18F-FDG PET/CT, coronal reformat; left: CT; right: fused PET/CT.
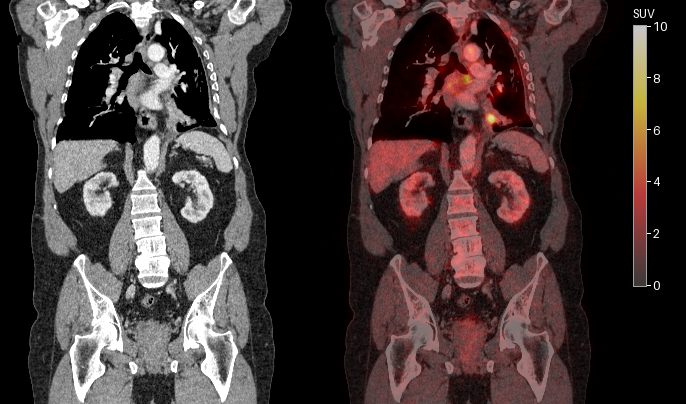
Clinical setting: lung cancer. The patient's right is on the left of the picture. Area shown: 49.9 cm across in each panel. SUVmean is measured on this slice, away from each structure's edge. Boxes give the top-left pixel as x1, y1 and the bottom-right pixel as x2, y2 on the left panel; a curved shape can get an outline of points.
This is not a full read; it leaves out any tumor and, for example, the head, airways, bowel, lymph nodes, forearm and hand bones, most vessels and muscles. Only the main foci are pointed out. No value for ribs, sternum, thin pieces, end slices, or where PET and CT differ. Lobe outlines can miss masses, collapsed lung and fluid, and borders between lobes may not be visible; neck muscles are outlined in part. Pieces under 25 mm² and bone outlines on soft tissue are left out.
The plane lies in the back part of the trunk.
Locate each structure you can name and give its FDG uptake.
| Structure | Location | Uptake |
|---|---|---|
| left adrenal | x1=171 y1=150 x2=176 y2=155 | - |
| right adrenal | x1=115 y1=145 x2=119 y2=149 | - |
| left kidney | x1=171 y1=170 x2=212 y2=221 | mean SUV 2.7 |
| right kidney | x1=82 y1=171 x2=118 y2=214 | mean SUV 2.4 |
| liver | x1=53 y1=140 x2=115 y2=191 | mean SUV 2.4 |
| lower lobe of the left lung | x1=177 y1=102 x2=207 y2=120 and x1=206 y1=116 x2=215 y2=125 and x1=177 y1=124 x2=197 y2=130 | - |
| lower lobe of the right lung | x1=56 y1=77 x2=135 y2=142 | mean SUV 0.3 |
| middle lobe of the right lung | x1=68 y1=79 x2=100 y2=98 | mean SUV 0.5 |
| upper lobe of the left lung | x1=157 y1=19 x2=207 y2=107 | mean SUV 0.7 |
| upper lobe of the right lung | x1=72 y1=12 x2=140 y2=82 | mean SUV 0.5 |
| spleen | x1=177 y1=131 x2=231 y2=172 | mean SUV 1.7 |
| left atrium | x1=144 y1=95 x2=150 y2=101 | - |
| aorta | x1=143 y1=134 x2=159 y2=169 and x1=147 y1=44 x2=163 y2=60 | mean SUV 2.3 outside the focus |
| portal or splenic vein | x1=202 y1=156 x2=207 y2=159 | - |
| pulmonary artery | x1=155 y1=62 x2=170 y2=77 | mean SUV 3.0 |
| left gluteus medius | x1=227 y1=265 x2=246 y2=326 | mean SUV 0.9 |
| right gluteus medius | x1=54 y1=267 x2=78 y2=341 | mean SUV 1.0 |
| left gluteus minimus | x1=214 y1=280 x2=226 y2=328 | mean SUV 1.1 |
| right gluteus minimus | x1=77 y1=280 x2=91 y2=330 | mean SUV 1.0 |
| left psoas muscle | x1=158 y1=194 x2=187 y2=268 | mean SUV 1.0 |
| left iliopsoas muscle | x1=185 y1=260 x2=217 y2=296 | mean SUV 0.9 |
| right iliopsoas muscle | outline 127,199 133,248 126,268 117,274 119,278 117,294 114,297 110,297 91,281 86,263 90,260 110,272 115,271 110,261 110,245 124,208 124,202 | mean SUV 0.9 |
| left iliac bone and acetabulum | outline 221,252 225,252 231,261 223,271 215,293 211,314 213,322 212,324 197,322 190,329 190,336 199,344 185,351 183,350 183,327 185,326 186,316 197,293 201,292 218,274 | mean SUV 1.2 |
| left ischiopubic ramus | x1=169 y1=359 x2=177 y2=371 | - |
| right iliac bone and acetabulum | outline 80,254 84,255 86,274 90,281 109,297 114,307 120,327 121,352 108,347 113,341 110,328 104,324 94,326 92,322 94,315 89,293 79,269 74,264 | mean SUV 1.2 |
| right ischiopubic ramus and ischium | x1=129 y1=362 x2=135 y2=373 | - |
| sacrum | x1=141 y1=280 x2=164 y2=287 | - |
| left clavicle | x1=194 y1=1 x2=203 y2=8 | - |
| right clavicle | x1=65 y1=0 x2=87 y2=7 | - |
| left femur | x1=187 y1=318 x2=236 y2=401 | mean SUV 0.8 |
| right femur | x1=69 y1=322 x2=116 y2=401 | mean SUV 0.8 |
| left humerus | x1=228 y1=0 x2=254 y2=23 | mean SUV 1.1 |
| right humerus | x1=37 y1=0 x2=56 y2=21 | mean SUV 0.9 |
| right scapula | x1=44 y1=6 x2=77 y2=48 | mean SUV 1.1 |
| vertebrae (parts of 7 levels) | x1=131 y1=2 x2=151 y2=16 and x1=134 y1=18 x2=148 y2=28 and x1=132 y1=171 x2=154 y2=189 and x1=130 y1=194 x2=159 y2=213 and x1=132 y1=216 x2=161 y2=238 and x1=136 y1=235 x2=164 y2=256 and x1=135 y1=256 x2=168 y2=277 | mean SUV 2.3 |
| right ribs | x1=107 y1=1 x2=128 y2=10 and x1=89 y1=23 x2=95 y2=30 and x1=77 y1=38 x2=84 y2=45 and x1=72 y1=50 x2=76 y2=58 and x1=68 y1=65 x2=72 y2=73 and x1=65 y1=79 x2=70 y2=86 and x1=62 y1=93 x2=65 y2=101 and x1=57 y1=117 x2=61 y2=123 and x1=51 y1=137 x2=54 y2=148 and x1=49 y1=167 x2=50 y2=176 | - |
| left ribs | x1=171 y1=12 x2=182 y2=22 and x1=194 y1=36 x2=201 y2=43 and x1=204 y1=50 x2=208 y2=58 and x1=207 y1=62 x2=212 y2=70 and x1=210 y1=72 x2=215 y2=79 and x1=212 y1=82 x2=217 y2=90 and x1=213 y1=93 x2=217 y2=101 and x1=214 y1=108 x2=218 y2=118 and x1=220 y1=124 x2=226 y2=133 and x1=233 y1=157 x2=237 y2=165 | - |
On PET there is increased uptake at x1=94 y1=179 x2=97 y2=182, in or next to the right kidney (SUV up to 4.3 here).
Focal uptake in the lower chest or upper abdomen, left of the midline, at x1=170 y1=112 x2=184 y2=125: SUV up to 9.5 here. There is a focus of increased uptake in the chest, near the midline (SUV up to 7.1 here), at x1=127 y1=72 x2=156 y2=94. There is a focus of increased uptake in the aorta (SUV up to 5.0 here), at x1=152 y1=47 x2=157 y2=53. There is a focus of increased uptake in the chest, left of the midline, next to the upper lobe of the left lung (SUV up to 4.2 here), at x1=179 y1=85 x2=185 y2=93. There is a focus of increased uptake in the chest, left of the midline (SUV up to 3.3 here), at x1=173 y1=96 x2=176 y2=100. Focal uptake in the chest, left of the midline, at x1=160 y1=88 x2=164 y2=90: SUV up to 3.2 here.